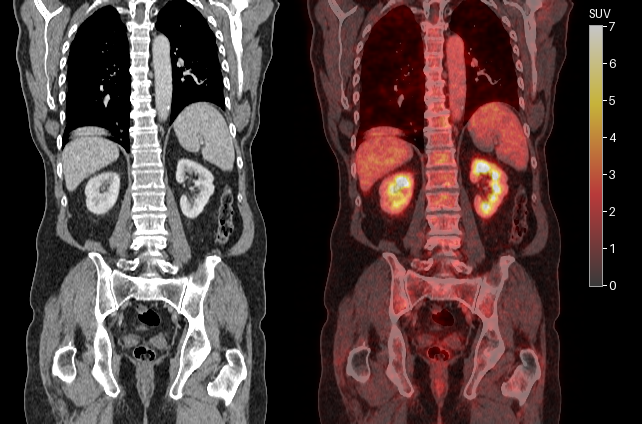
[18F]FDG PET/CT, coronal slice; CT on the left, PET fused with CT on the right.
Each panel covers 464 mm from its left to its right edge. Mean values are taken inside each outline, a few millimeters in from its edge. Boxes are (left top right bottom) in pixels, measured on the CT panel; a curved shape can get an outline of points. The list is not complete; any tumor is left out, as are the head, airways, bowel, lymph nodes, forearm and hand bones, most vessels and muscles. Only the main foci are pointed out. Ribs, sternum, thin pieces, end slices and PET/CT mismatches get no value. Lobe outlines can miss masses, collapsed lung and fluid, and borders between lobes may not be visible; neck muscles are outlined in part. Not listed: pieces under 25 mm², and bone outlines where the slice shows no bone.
The plane lies in the back part of the trunk.
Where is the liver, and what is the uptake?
At (62 128 118 190); mean SUV 2.7.
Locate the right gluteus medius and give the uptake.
At (60 257 94 327); mean SUV 0.6.
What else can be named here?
Right pelvic bone: (91 325 118 397); mean SUV 1.2
Left humerus: (239 0 248 7)
Left psoas muscle: (165 189 188 260); mean SUV 0.7
Aorta: (152 34 172 119); mean SUV 2.2
Vertebrae (parts of 16 levels): (129 0 155 7) and (143 4 149 23) and (129 6 134 18) and (131 24 148 40) and (131 41 148 55) and (129 56 147 68) and (129 69 149 83) and (131 84 150 98) and (131 99 154 113) and (129 114 156 130) and (131 131 158 147) and (131 150 161 166) and (131 171 163 188) and (131 191 165 211) and (132 214 166 234) and (131 236 165 254) and (117 259 138 269) and (152 261 155 264) and (158 261 177 273) and (147 272 153 275); mean SUV 2.3
Upper lobe of the right lung: (68 6 127 70); mean SUV 0.8
Lower lobe of the right lung: (63 45 130 151); mean SUV 0.9
Sacrum: (110 270 186 310); mean SUV 1.6
Right iliac bone: (88 251 114 322); mean SUV 1.7
Right psoas muscle: (112 186 130 245); mean SUV 0.6
Left femur: (207 349 246 404); mean SUV 0.9
Left scapula: outline 209,0 238,0 244,6 239,15 241,30 239,63 242,73 240,91 238,87 237,56 231,38 228,13 215,3 210,3; mean SUV 0.7
Left ribs: (187 0 201 7) and (208 17 215 25) and (216 30 222 40) and (219 45 224 55) and (222 60 227 70) and (223 77 228 89) and (225 98 229 110) and (230 124 234 136) and (237 158 241 168) and (237 193 240 200)
Left gluteus minimus: (206 315 221 342); mean SUV 0.7
Lower lobe of the left lung: (170 41 224 123); mean SUV 0.8
Right femur: (53 343 75 384); mean SUV 0.5
Left gluteus medius: (208 265 244 346); mean SUV 0.8
Right kidney: (84 173 118 213); mean SUV 4.2
Right scapula: outline 34,0 41,0 41,3 48,11 55,11 56,9 61,8 52,18 49,19 45,30 47,45 45,72 47,77 48,91 53,101 53,108 50,108 47,102 47,79 45,72 45,19 40,14 40,11 34,3; mean SUV 0.7
Left kidney: (176 159 213 217); mean SUV 5.0
Upper lobe of the left lung: (156 0 216 50); mean SUV 0.6
Left iliac bone, acetabulum and ischium: outline 208,255 219,257 213,277 207,285 207,290 202,300 203,329 210,350 198,367 189,373 180,388 180,397 173,399 170,397 169,392 178,374 181,347 189,327 187,317 180,312 182,300 190,278 195,285 202,285 205,282 205,265; mean SUV 1.3
Right ribs: (88 0 105 10) and (117 6 127 12) and (126 21 130 31) and (68 24 76 37) and (63 41 67 52) and (60 58 64 68) and (59 75 64 85) and (59 92 64 104) and (60 111 64 123) and (57 135 61 149) and (57 163 61 177) and (61 195 66 203)
Spleen: (173 103 234 172); mean SUV 2.2
Left iliacus muscle: (192 272 197 277)
Right gluteus maximus: (43 296 58 350); mean SUV 0.7
On PET there is increased uptake at (179 161 206 213), in or next to the left kidney (peak above the display maximum of SUV 7). On PET there is increased uptake at (93 174 115 207), in or next to the right kidney (peak above the display maximum of SUV 7).